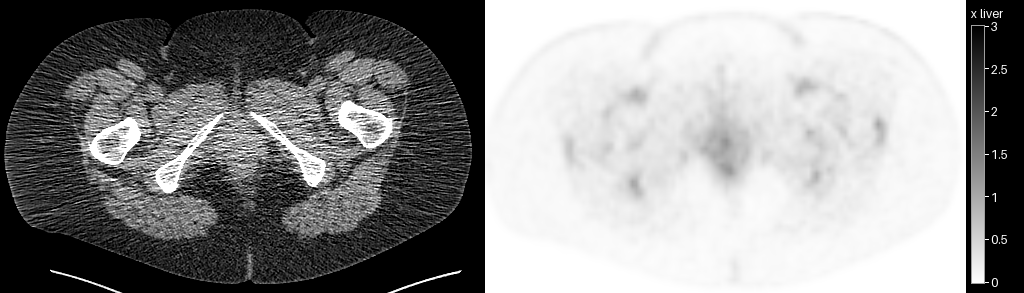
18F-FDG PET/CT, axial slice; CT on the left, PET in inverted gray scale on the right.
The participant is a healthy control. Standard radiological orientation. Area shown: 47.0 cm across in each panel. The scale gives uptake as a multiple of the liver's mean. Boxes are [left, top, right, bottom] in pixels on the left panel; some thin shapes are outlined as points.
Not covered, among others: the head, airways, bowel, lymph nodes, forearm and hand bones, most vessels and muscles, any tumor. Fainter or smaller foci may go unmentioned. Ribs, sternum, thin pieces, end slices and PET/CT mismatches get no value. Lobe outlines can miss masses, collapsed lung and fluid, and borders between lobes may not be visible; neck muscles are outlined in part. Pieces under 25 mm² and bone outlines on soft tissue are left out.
The slice passes through the pelvis.
Anatomy and uptake:
- Left gluteus maximus: [288, 154, 388, 235]; mean uptake 0.2 times the liver's
- Right gluteus maximus: [89, 171, 213, 236]; mean uptake 0.2 times the liver's
- Left iliopsoas: [326, 86, 348, 107]; mean uptake 0.2 times the liver's
- Right iliopsoas: [129, 103, 145, 122]; mean uptake 0.3 times the liver's
- Left inferior pubic (ischiopubic) ramus and ischium: outline 251,113 271,121 300,150 324,162 322,177 316,185 308,184 297,161 253,119; mean uptake 0.4 times the liver's
- Right inferior pubic (ischiopubic) ramus and ischium: outline 219,115 221,118 183,163 176,189 163,191 155,178 156,171 179,156 199,130; mean uptake 0.4 times the liver's
- Left femur: [338, 101, 392, 148]; mean uptake 0.3 times the liver's
- Right femur: [89, 118, 140, 164]; mean uptake 0.4 times the liver's